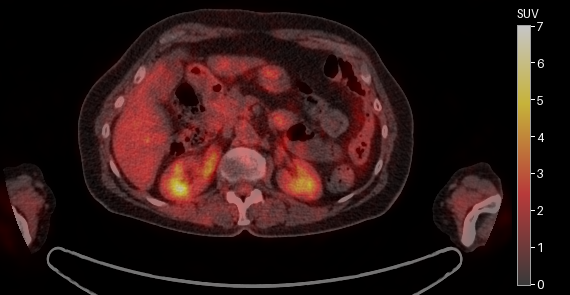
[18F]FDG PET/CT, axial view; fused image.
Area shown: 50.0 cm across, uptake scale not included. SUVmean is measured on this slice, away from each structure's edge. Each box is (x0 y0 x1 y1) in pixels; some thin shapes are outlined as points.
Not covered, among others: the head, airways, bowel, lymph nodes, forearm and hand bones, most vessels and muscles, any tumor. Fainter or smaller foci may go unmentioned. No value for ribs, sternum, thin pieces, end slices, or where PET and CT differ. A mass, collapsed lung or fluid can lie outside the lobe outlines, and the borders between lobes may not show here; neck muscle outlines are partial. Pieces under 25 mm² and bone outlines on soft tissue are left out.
Abdominal level.
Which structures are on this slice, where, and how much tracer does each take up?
The gallbladder is at (161 59 182 92), SUVmean about 1.4. Left kidney, (277 159 322 199), SUVmean about 3.1. The right kidney is at (160 156 207 199), SUVmean about 3.6. Liver, (112 48 187 189) and (208 56 262 75), SUVmean about 2.1. Pancreas, (218 88 250 121), SUVmean about 1.6. The stomach is at (257 65 288 92) and (191 65 211 87), SUVmean about 1.8. The aorta is at (235 120 257 143), SUVmean about 1.7. Inferior vena cava: (223 122 234 133). The left deep back muscles are at (252 199 317 226), SUVmean about 0.9. Right deep back muscles, (175 199 236 226), SUVmean about 1.2. Left psoas at (268 160 271 179). The left humerus is at outline 493,195 500,198 498,209 491,215 481,213 477,217 473,240 465,244 462,235 467,215 477,203, SUVmean about 0.6. Right humerus at (14 211 30 243). Vertebrae (parts of two levels) at (224 148 265 178) and (252 190 263 201) and outline 251,194 256,197 256,201 246,206 243,210 243,215 248,223 240,224 238,223 240,210 236,203 229,201 229,197 237,197 243,204. Right ribs at (135 67 145 83) and (115 96 123 106) and (103 124 108 136) and (111 160 117 175) and (147 197 163 205). Left ribs at (374 99 380 109) and (381 125 387 136) and (375 160 382 173) and (338 193 353 201).
On PET there is increased uptake at (297 179 312 189), in or next to the left kidney (peak SUV 4.8 in this picture). On PET there is increased uptake at (171 178 186 195), in or next to the right kidney (peak SUV 6.4 in this picture).